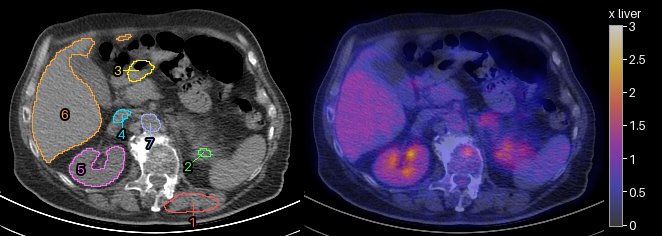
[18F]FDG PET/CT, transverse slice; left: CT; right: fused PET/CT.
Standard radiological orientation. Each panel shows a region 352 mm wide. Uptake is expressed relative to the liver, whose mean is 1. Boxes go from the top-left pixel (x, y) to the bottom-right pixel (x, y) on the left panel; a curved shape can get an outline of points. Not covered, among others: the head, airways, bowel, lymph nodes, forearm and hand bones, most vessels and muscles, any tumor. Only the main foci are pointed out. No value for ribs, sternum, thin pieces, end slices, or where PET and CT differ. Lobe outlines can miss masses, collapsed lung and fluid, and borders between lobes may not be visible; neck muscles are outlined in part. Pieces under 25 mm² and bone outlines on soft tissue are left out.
Abdomen.
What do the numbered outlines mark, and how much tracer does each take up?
1: left deep back muscles, mean uptake 0.3 times the liver's
2: left kidney
3: stomach, mean uptake 0.3 times the liver's
4: inferior vena cava
5: right kidney, mean uptake 1.3 times the liver's
6: liver, here 1.0 times the whole liver's mean
7: aorta, mean uptake 0.8 times the liver's
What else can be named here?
Left adrenal gland: (170, 119) to (182, 128)
Gallbladder: (70, 55) to (106, 95); mean uptake 0.4 times the liver's
Pancreas: (122, 79) to (156, 104); mean uptake 0.7 times the liver's
Spleen: (209, 136) to (265, 188); mean uptake 0.7 times the liver's
Portal and splenic vein: (147, 93) to (158, 97)
Right deep back muscles: (93, 192) to (149, 209); mean uptake 0.4 times the liver's
Right psoas: (130, 168) to (135, 176)
Vertebrae (parts of two levels): (125, 136) to (178, 197) and (160, 191) to (167, 195) and (152, 200) to (159, 210); mean uptake 0.8 times the liver's
Right ribs: (23, 108) to (29, 121) and (30, 141) to (37, 155) and (58, 173) to (71, 185)
Left rib: (269, 128) to (273, 137)
Increased uptake in or close to the right kidney lies at (103, 151) to (109, 158); peak uptake 2.4 times the liver's mean.